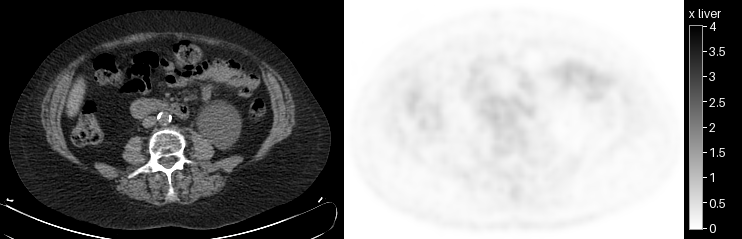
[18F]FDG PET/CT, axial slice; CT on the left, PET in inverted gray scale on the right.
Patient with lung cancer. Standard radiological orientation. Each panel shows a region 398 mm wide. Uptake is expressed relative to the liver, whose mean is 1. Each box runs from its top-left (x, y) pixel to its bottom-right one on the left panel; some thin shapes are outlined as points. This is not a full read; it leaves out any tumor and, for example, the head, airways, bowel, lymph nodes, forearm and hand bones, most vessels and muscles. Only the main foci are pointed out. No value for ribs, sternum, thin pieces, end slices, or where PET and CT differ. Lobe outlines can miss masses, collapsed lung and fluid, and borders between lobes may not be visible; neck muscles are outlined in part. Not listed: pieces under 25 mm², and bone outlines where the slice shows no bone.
The slice passes through the abdomen.
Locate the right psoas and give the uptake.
At (123, 137) to (143, 164); mean uptake 0.3 times the liver's.
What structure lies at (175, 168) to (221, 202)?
Left deep back muscles, mean uptake 0.2 times the liver's.
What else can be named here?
Aorta: (157, 111) to (171, 124)
Vertebra: outline (164, 130) (174, 131) (183, 137) (181, 154) (190, 161) (184, 162) (182, 168) (176, 168) (170, 173) (170, 193) (168, 177) (161, 170) (141, 171) (129, 177) (151, 159) (150, 140) (154, 134); mean uptake 0.5 times the liver's
Liver: (66, 79) to (85, 116)
Left kidney: (223, 112) to (239, 128)
Left psoas: (191, 133) to (212, 159); mean uptake 0.3 times the liver's
Inferior vena cava: (143, 116) to (156, 126)
Right deep back muscles: (118, 176) to (166, 203); mean uptake 0.2 times the liver's